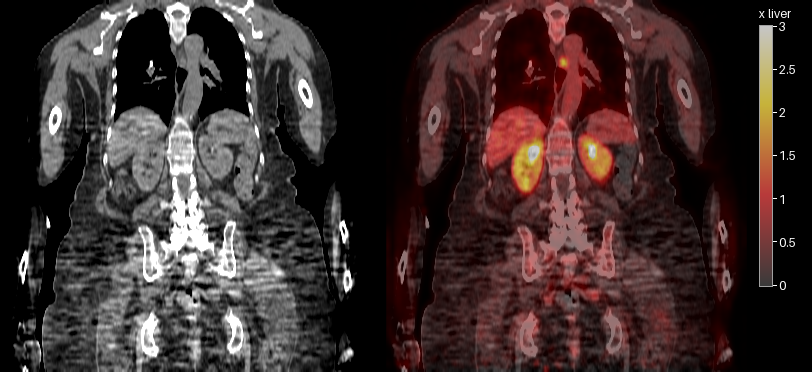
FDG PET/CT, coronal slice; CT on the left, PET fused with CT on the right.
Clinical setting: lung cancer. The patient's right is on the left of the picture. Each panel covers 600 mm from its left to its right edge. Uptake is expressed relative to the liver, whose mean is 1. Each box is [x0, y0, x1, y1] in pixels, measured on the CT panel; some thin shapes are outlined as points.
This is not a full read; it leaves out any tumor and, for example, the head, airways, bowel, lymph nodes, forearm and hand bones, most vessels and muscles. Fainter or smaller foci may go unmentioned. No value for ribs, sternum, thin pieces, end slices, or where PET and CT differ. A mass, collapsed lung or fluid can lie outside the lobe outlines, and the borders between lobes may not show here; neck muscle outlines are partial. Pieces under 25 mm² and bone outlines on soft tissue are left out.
The plane lies in the back part of the trunk.
On this slice:
Left kidney: [198, 134, 233, 177]; about 1.6 x liver
Right kidney: [132, 144, 163, 190]; about 2.2 x liver
Liver: [108, 106, 166, 168]; here 1.0 times the whole liver's mean
Lower lobe of the left lung: [198, 66, 247, 121]; about 0.3 x liver
Lower lobe of the right lung: [115, 47, 176, 124]; about 0.4 x liver
Upper lobe of the left lung: [187, 9, 244, 68]; about 0.2 x liver
Upper lobe of the right lung: [117, 9, 169, 62]; about 0.3 x liver
Spleen: [207, 109, 254, 143]; about 0.8 x liver
Aorta: [183, 34, 203, 115]; about 0.8 x liver
Pulmonary artery: [200, 56, 216, 71]
Left paraspinal muscles: [209, 209, 219, 218] and [182, 0, 193, 5]
Right paraspinal muscles: [158, 0, 173, 8]
Left gluteus maximus: [246, 250, 295, 371]; about 0.3 x liver
Right gluteus maximus: [98, 263, 129, 371]; about 0.3 x liver
Left gluteus medius: [234, 231, 249, 268]; about 0.2 x liver
Right gluteus medius: [125, 231, 143, 277]; about 0.3 x liver
Left psoas muscle: [196, 159, 208, 187]
Right psoas muscle: [160, 169, 167, 196]
Left iliac bone: [220, 222, 235, 277]; about 0.6 x liver
Left pelvic bone: [226, 309, 243, 352]; about 0.3 x liver
Right iliac bone: [138, 225, 159, 280]; about 0.6 x liver
Right pelvic bone: [141, 313, 157, 355]; about 0.4 x liver
Sacrum: [157, 234, 221, 274]; about 0.5 x liver
Left humerus: [299, 78, 312, 108]; about 0.2 x liver
Right humerus: [49, 106, 61, 133]; about 0.2 x liver
Left scapula: outline 215,0 229,3 230,6 246,6 248,0 251,0 252,5 247,9 245,15 250,16 253,30 260,31 261,37 253,37 250,22 247,18 243,18 240,12 236,12 235,8 229,8 228,5 218,5
Right scapula: outline 127,9 131,9 128,15 119,15 111,27 104,31 102,52 100,55 94,55 95,47 101,46 103,28 107,28 109,24 107,18 101,18 102,13 109,13 110,16 115,16 116,13 126,13
Vertebrae (parts of 10 levels): [167, 3, 188, 12] and [169, 13, 185, 33] and [172, 34, 184, 43] and [171, 122, 189, 133] and [168, 134, 194, 152] and [168, 153, 192, 174] and [190, 175, 195, 187] and [172, 178, 176, 190] and outline 193,191 196,191 200,200 208,200 208,205 196,203 197,218 195,221 191,218 188,208 184,209 183,221 177,221 176,205 173,205 172,208 162,208 160,205 162,200 170,203 174,194 177,194 178,199 183,200 186,206 188,200 193,199 and [170, 209, 176, 221] and [175, 209, 203, 237] and [169, 225, 174, 233] and [203, 225, 207, 230] and [176, 231, 203, 243]; about 0.8 x liver
Right ribs: [127, 9, 136, 21] and [164, 9, 167, 18] and [116, 28, 121, 40] and [113, 47, 116, 58] and [113, 66, 115, 77] and [113, 84, 115, 96] and [111, 106, 114, 115] and [107, 128, 110, 140] and [103, 153, 106, 165] and [110, 181, 111, 187]
Left ribs: [187, 13, 189, 21] and [224, 13, 232, 21] and [239, 34, 244, 43] and [245, 53, 249, 62] and [247, 69, 251, 77] and [246, 84, 249, 93] and [248, 103, 252, 115] and [255, 125, 258, 137] and [260, 153, 263, 165] and [256, 175, 258, 180]
On PET there is increased uptake at [207, 144, 217, 158], in or next to the left kidney (peak above the display maximum of 3 x liver). Increased uptake in or close to the right kidney lies at [137, 156, 140, 165], [144, 178, 148, 187] and [146, 144, 160, 165]; highest among them: peak above the display maximum of 3 x liver.
Focal uptake in the chest, near the midline, next to the aorta, at [181, 56, 185, 65]: up to 2.1 x liver.